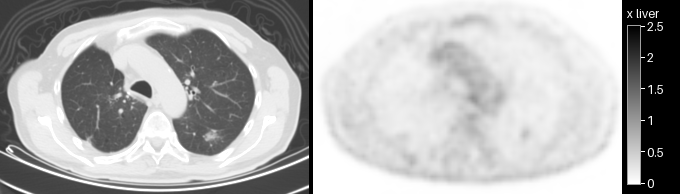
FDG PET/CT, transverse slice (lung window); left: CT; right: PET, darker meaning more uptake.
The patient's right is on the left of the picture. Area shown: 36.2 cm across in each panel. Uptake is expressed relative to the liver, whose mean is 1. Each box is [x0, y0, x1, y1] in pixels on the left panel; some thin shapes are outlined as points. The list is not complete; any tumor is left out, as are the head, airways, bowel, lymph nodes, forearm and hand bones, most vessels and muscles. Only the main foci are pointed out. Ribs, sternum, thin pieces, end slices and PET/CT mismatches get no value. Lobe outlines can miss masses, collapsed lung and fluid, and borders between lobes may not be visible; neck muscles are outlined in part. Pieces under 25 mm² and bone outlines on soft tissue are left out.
The slice passes through the chest.
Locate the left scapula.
Outline 265,116 274,116 275,118 273,122 264,128 257,143 240,157 220,166 226,159 245,151 258,139.
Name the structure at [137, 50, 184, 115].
Aorta, mean uptake 0.7 times the liver's.
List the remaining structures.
Sternum: [127, 17, 181, 37]
Right deep back muscles: [130, 155, 153, 170]; mean uptake 0.4 times the liver's
Left ribs: [212, 30, 228, 44] and [249, 65, 256, 77] and [255, 93, 260, 107] and [244, 121, 252, 135] and [170, 133, 182, 149] and [214, 148, 233, 160]
Right ribs: [74, 36, 95, 56] and [55, 81, 59, 93] and [58, 108, 63, 122] and outline 139,135 143,139 142,144 127,157 125,155 118,161 108,163 97,163 93,160 94,157 112,157 126,152 138,140 and [73, 137, 82, 149]
Vertebrae (parts of two levels): [142, 112, 170, 137] and [127, 142, 153, 161] and [161, 142, 187, 161] and [152, 152, 164, 162]; mean uptake 0.7 times the liver's
Left upper lobe: [146, 29, 255, 130]; mean uptake 0.2 times the liver's
Right upper lobe: [61, 45, 147, 152]; mean uptake 0.2 times the liver's
Left deep back muscles: [161, 156, 182, 169]; mean uptake 0.4 times the liver's
Right scapula: outline 44,116 50,119 56,138 72,153 86,158 92,165 69,153 55,140 50,129 38,119
Left lower lobe: [173, 116, 240, 156]; mean uptake 0.3 times the liver's